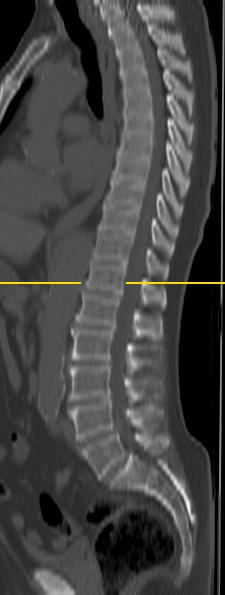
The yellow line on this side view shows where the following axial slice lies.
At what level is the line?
The slice is at T12.
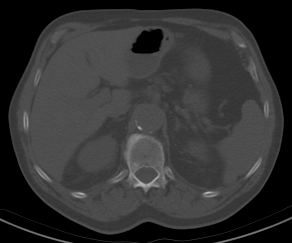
Axial CT, bone window.
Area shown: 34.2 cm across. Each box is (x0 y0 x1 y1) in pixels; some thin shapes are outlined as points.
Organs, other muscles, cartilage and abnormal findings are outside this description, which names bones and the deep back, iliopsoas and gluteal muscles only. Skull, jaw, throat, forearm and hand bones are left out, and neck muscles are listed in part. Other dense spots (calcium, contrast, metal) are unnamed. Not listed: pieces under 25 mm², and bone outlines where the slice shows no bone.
The T12 vertebra is at (126 136 166 192). The left rib 9 is at (264 101 268 116). Left rib 10: (246 157 261 177). Left rib 11 at (202 191 218 197). Left rib 12 at (166 167 172 177). Right rib 8: (34 72 39 85). Right rib 9 at (24 111 27 130). The right rib 10 is at (35 165 50 181). Right rib 11: (71 192 86 197). Right rib 12: (110 169 127 182). Left paraspinal muscles at (151 187 207 216). The right paraspinal muscles are at (83 188 140 218).